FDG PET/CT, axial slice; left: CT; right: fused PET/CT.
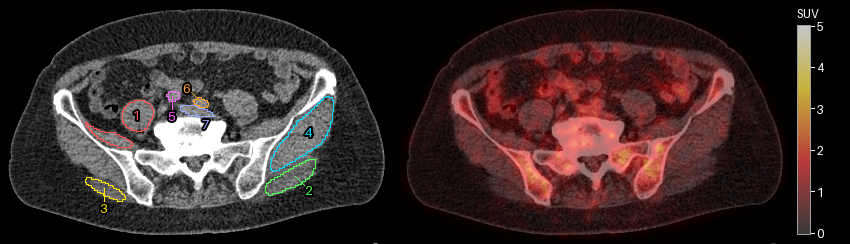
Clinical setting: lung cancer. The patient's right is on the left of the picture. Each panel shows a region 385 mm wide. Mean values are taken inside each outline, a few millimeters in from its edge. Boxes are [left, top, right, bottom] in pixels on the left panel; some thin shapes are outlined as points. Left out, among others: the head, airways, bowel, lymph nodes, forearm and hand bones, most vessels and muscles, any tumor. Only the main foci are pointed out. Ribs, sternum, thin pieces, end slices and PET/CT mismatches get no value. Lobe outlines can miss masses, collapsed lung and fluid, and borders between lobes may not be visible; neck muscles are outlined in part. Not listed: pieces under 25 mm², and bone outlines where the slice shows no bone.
The slice passes through the pelvis.
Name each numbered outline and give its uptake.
1: right psoas and iliacus, SUVmean 0.8
2: left gluteus maximus, SUVmean 0.4
3: right gluteus maximus, SUVmean 0.4
4: left gluteus medius, SUVmean 0.6
5: right common iliac artery
6: left common iliac artery
7: left iliac vein
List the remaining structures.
Right common iliac vein: [157, 105, 167, 113]
Left deep back muscles: [202, 177, 232, 205]; SUVmean 0.6
Right deep back muscles: [157, 179, 193, 207]; SUVmean 0.7
Right gluteus medius: outline 56,117 62,117 78,129 88,142 121,169 124,179 121,184 102,178 66,155 57,139; SUVmean 0.7
Left psoas: [222, 91, 256, 121]; SUVmean 0.8
Left iliacus: outline 308,89 307,99 284,125 265,135 254,135 253,129 257,125 284,114; SUVmean 0.7
Left ilium: outline 320,68 327,69 335,77 333,93 323,96 292,120 284,135 270,149 262,184 252,196 240,198 236,180 242,168 251,161 254,140 275,136 285,128 310,98; SUVmean 1.7
Right ilium: outline 62,88 70,91 76,113 100,142 109,148 132,152 136,168 155,188 152,204 137,202 128,193 125,176 116,160 75,122 57,111 54,94; SUVmean 1.8
Sacrum: [134, 137, 252, 188]; SUVmean 1.6
Vertebra: [156, 119, 224, 142]; SUVmean 1.6